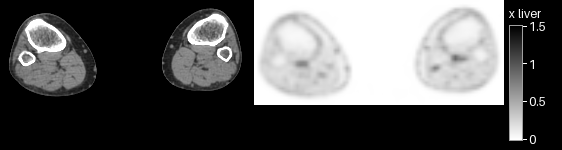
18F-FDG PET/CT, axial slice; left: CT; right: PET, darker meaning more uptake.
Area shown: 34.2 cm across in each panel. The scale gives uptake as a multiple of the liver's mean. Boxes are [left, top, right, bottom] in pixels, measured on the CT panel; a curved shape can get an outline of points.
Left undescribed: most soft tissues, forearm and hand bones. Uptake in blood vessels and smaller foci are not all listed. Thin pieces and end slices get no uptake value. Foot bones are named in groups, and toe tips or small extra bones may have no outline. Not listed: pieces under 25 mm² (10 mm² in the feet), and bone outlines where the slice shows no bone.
Lower legs.
Left fibula, [217, 47, 231, 61], about 0.1 x liver. Right fibula [18, 51, 35, 66]: about 0.1 x liver. The left tibia is at [187, 14, 227, 45], about 0.1 x liver. Right tibia, [25, 19, 65, 51], about 0.1 x liver.